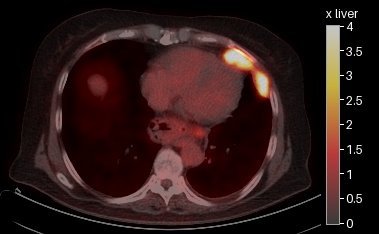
18F-FDG PET/CT, transverse slice; fused image.
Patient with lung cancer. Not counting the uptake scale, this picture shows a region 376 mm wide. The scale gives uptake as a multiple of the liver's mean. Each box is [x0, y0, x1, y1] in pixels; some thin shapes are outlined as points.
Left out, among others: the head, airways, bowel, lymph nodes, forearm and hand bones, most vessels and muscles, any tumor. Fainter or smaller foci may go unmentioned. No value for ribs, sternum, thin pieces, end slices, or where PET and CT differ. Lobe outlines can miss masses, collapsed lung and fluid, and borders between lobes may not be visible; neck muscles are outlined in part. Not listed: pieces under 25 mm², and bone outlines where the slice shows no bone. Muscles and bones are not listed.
Thoracic level.
| Structure | Location | Uptake |
|---|---|---|
| liver | [92, 79, 101, 88] | - |
| lower lobe of the left lung | [187, 116, 270, 197] | about 0.3 x liver |
| lower lobe of the right lung | [71, 100, 159, 196] | about 0.3 x liver |
| middle lobe of the right lung | [77, 41, 141, 93] | - |
| upper lobe of the left lung | outline 248,75 251,77 256,93 269,102 270,119 260,118 252,112 246,115 241,109 238,109 233,115 242,100 245,79 | - |
| heart muscle | outline 217,61 226,62 238,71 242,87 236,105 225,117 208,120 205,115 220,111 232,97 234,80 231,73 225,68 217,68 199,81 184,85 184,82 204,66 | up to 2.1 x liver |
| left atrium | [175, 96, 203, 116] | about 0.7 x liver |
| right atrium | [140, 66, 177, 108] | about 0.7 x liver |
| left ventricle | [183, 69, 233, 114] | about 0.7 x liver |
| right ventricle | [160, 47, 218, 84] | about 0.6 x liver |
| aorta | [180, 142, 203, 166] | about 0.8 x liver |
Increased uptake in the lower chest or upper abdomen, left of the midline, next to the heart muscle and a left rib covers [222, 48, 269, 97] (peak above the display maximum of 4 x liver). There is a focus of increased uptake in the lower chest or upper abdomen, left of the midline (up to 1.6 x liver), at [196, 130, 201, 134].